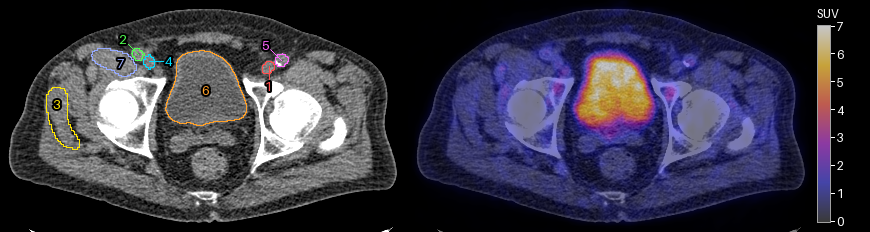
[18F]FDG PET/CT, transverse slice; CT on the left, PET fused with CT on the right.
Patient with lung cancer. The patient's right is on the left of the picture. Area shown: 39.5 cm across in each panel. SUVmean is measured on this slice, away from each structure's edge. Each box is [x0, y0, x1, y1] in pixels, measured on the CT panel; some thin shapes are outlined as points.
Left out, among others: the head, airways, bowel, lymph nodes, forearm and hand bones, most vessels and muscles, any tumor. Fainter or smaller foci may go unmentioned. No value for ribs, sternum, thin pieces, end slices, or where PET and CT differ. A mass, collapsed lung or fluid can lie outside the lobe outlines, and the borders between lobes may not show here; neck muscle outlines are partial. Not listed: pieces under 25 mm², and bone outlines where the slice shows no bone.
Pelvic level.
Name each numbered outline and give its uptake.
1: left external iliac or femoral vein
2: right external iliac or femoral artery
3: right gluteus medius, SUVmean 0.9
4: right external iliac or femoral vein
5: left external iliac or femoral artery
6: urinary bladder, peak above SUV 7, the top of the scale
7: right iliopsoas, SUVmean 0.9
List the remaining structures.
Left gluteus maximus: outline 359,145 364,145 368,153 367,169 359,175 317,184 250,206 238,206 232,201 232,196 240,188 263,176 310,167; SUVmean 0.7
Right gluteus maximus: outline 48,142 77,156 144,174 179,194 181,204 158,203 127,190 63,172 46,160 43,151; SUVmean 0.7
Right gluteus minimus: [74, 107, 105, 143]; SUVmean 0.9
Left iliopsoas: [282, 61, 321, 86]; SUVmean 0.9
Left hip bone around the acetabulum: outline 243,77 252,82 271,81 282,85 279,96 268,99 265,113 270,114 280,133 298,138 301,144 293,152 269,158 254,169 262,128 257,104 246,90; SUVmean 1.1
Right hip bone around the acetabulum: [103, 76, 165, 157]; SUVmean 1.1
Coccyx or lowest sacrum: [191, 191, 216, 201]
Left femur: [269, 89, 322, 140] and [319, 117, 346, 150]; SUVmean 0.5
Right femur: [98, 90, 138, 126]; SUVmean 0.4